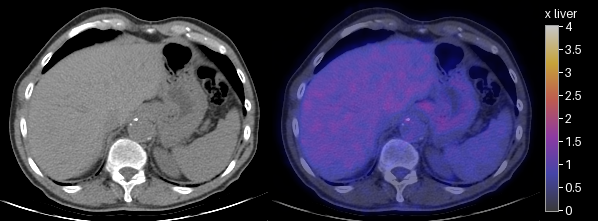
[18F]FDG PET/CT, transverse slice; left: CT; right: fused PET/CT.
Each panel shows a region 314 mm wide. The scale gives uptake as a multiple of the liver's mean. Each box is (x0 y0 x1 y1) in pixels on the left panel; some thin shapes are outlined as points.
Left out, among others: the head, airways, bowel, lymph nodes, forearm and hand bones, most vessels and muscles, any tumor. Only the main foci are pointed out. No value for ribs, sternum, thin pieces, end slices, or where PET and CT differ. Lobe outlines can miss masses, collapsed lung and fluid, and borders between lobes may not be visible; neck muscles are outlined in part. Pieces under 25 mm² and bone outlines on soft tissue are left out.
Level of the lung bases and upper abdomen.
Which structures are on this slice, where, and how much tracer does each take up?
The left kidney is at (154 149 176 175). Liver, (28 41 165 180), here 1.0 times the whole liver's mean. Right lower lobe at (43 52 67 71). Right middle lobe at (58 28 115 52). Left upper lobe: outline 203,46 228,58 242,85 243,100 225,71 203,51. Spleen (172 109 239 180): mean uptake 0.8 times the liver's. Stomach, (148 41 207 145), mean uptake 0.8 times the liver's. Aorta, (127 118 155 141), mean uptake 0.9 times the liver's. The inferior vena cava is at (106 116 117 130). Left deep back muscles, (133 183 174 203), mean uptake 0.3 times the liver's. Right deep back muscles, (78 183 122 202), mean uptake 0.3 times the liver's. The vertebrae (parts of two levels) are at (107 140 144 179) and (117 179 143 201). The right ribs are at (42 53 51 66) and (25 83 32 98) and (21 119 25 136) and (28 158 40 175) and (63 187 80 191). Left ribs: (237 69 244 82) and (245 100 250 110) and (244 126 249 139) and (222 161 234 175) and (173 187 191 193).